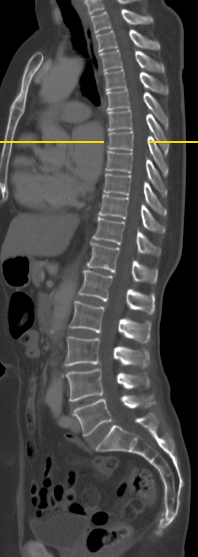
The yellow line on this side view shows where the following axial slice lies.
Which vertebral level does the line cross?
The slice is at T7.
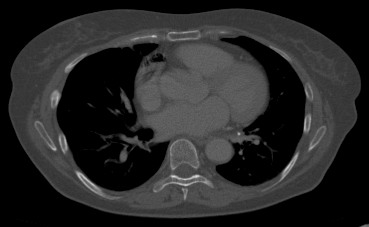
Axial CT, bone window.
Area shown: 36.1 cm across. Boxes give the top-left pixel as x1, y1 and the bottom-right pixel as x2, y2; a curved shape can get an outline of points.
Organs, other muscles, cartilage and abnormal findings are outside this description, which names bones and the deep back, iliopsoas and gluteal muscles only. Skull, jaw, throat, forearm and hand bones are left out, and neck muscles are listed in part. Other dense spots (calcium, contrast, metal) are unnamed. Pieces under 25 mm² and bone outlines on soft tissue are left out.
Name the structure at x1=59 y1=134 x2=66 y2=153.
Right rib 6.
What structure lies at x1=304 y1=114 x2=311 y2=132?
Left rib 6.
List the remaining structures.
Right scapula: x1=35 y1=121 x2=55 y2=149
Left rib 7: x1=279 y1=153 x2=298 y2=181
Right rib 5: x1=51 y1=90 x2=58 y2=107
Left rib 5: x1=305 y1=84 x2=312 y2=99
Part of T6: x1=182 y1=188 x2=187 y2=198
Right rib 4: x1=65 y1=53 x2=86 y2=72
Right paraspinal muscles: x1=141 y1=187 x2=180 y2=203
Left paraspinal muscles: x1=190 y1=185 x2=232 y2=203
Left rib 4: x1=270 y1=47 x2=291 y2=61
Left scapula: x1=309 y1=127 x2=325 y2=148
Sternum: x1=167 y1=30 x2=200 y2=40
T7: x1=170 y1=139 x2=198 y2=169 and x1=153 y1=174 x2=214 y2=192
Right rib 7: x1=76 y1=171 x2=118 y2=198